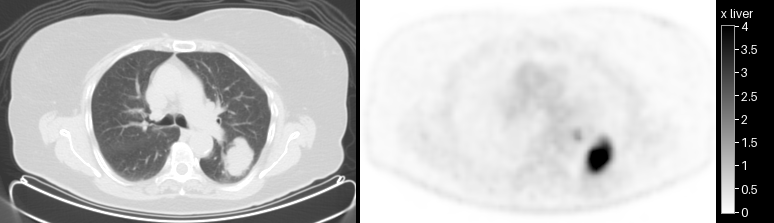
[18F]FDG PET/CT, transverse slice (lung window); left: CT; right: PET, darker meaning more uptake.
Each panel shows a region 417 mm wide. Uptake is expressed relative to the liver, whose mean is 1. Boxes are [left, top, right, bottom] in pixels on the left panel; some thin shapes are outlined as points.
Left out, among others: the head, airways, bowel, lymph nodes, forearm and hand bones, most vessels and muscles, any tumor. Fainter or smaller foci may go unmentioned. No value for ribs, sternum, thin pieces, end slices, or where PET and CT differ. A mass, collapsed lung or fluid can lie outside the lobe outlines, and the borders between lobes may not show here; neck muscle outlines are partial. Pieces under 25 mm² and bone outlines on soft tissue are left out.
Thoracic level.
[{"structure": "left lower lobe", "location": "outline 214,141 230,143 222,160 222,173 226,179 236,179 244,175 252,165 256,153 259,156 249,173 240,181 216,182 202,170 200,158 209,154", "uptake": "mean uptake 0.3 times the liver's"}, {"structure": "right lower lobe", "location": "[102, 126, 180, 181]", "uptake": "mean uptake 0.3 times the liver's"}, {"structure": "left upper lobe", "location": "[177, 51, 271, 155]", "uptake": "mean uptake 0.3 times the liver's"}, {"structure": "right upper lobe", "location": "[91, 50, 172, 152]", "uptake": "mean uptake 0.3 times the liver's"}, {"structure": "aorta", "location": "[155, 65, 182, 95] and [190, 132, 212, 155]", "uptake": "mean uptake 0.8 times the liver's"}, {"structure": "pulmonary artery", "location": "[181, 81, 217, 133]", "uptake": "mean uptake 0.8 times the liver's"}, {"structure": "left deep back muscles", "location": "[186, 180, 205, 192]"}, {"structure": "right deep back muscles", "location": "[151, 180, 177, 192]"}, {"structure": "left scapula", "location": "[259, 132, 298, 178]"}, {"structure": "right scapula", "location": "[60, 129, 100, 176]"}, {"structure": "sternum", "location": "[173, 41, 195, 51]"}, {"structure": "vertebra", "location": "outline 178,145 191,152 191,167 202,179 167,178 156,183 158,177 171,169 172,152 174,146"}, {"structure": "right ribs", "location": "[113, 46, 138, 62] and [86, 84, 94, 98] and [86, 111, 91, 133] and [94, 147, 127, 184]"}, {"structure": "left ribs", "location": "[230, 55, 249, 73] and [265, 89, 272, 98] and [271, 103, 277, 116] and [267, 122, 274, 143] and [195, 161, 197, 167] and [221, 170, 256, 190]"}]
A focus of increased uptake lies in the left lung field, in or next to the left lower lobe, at [225, 137, 252, 174]; peak above 4 times the liver's mean, the top of the scale.